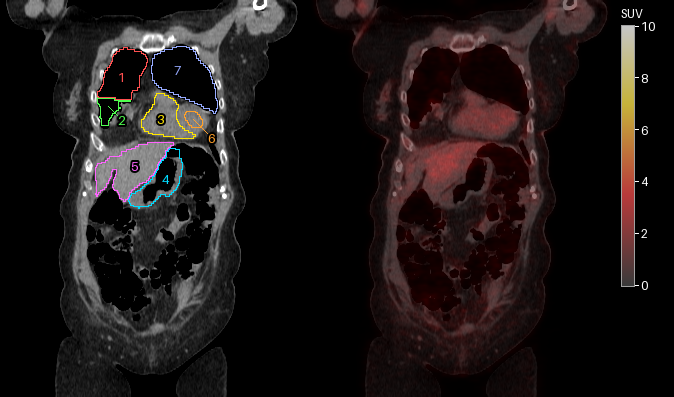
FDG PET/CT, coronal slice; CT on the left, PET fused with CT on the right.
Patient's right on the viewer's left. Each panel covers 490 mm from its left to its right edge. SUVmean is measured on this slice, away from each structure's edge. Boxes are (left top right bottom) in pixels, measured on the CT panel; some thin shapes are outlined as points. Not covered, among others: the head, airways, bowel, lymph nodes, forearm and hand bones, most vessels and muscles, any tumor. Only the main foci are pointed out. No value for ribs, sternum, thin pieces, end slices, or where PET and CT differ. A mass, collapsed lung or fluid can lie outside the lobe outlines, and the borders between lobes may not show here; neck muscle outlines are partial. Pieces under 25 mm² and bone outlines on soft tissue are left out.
The plane lies in the front part of the trunk.
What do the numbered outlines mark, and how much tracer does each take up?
1: right upper lobe, SUVmean about 0.5
2: right middle lobe
3: right ventricle, SUVmean about 1.4
4: stomach, SUVmean about 0.6
5: liver, SUVmean about 1.7
6: left ventricle, SUVmean about 2.0
7: left upper lobe, SUVmean about 0.4
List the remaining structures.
Myocardium: (177 104 207 133)
Left humerus: (253 0 265 10); SUVmean about 0.6
Sternum: (140 35 168 52)
Right ribs: (110 49 116 55) and (100 70 103 80) and (91 91 95 103) and (91 114 99 125) and (91 134 101 150) and (85 160 90 171)
Left ribs: (191 47 198 53) and (208 65 213 73) and (215 81 220 89) and (219 98 223 108) and (217 119 222 133) and (220 151 225 162)